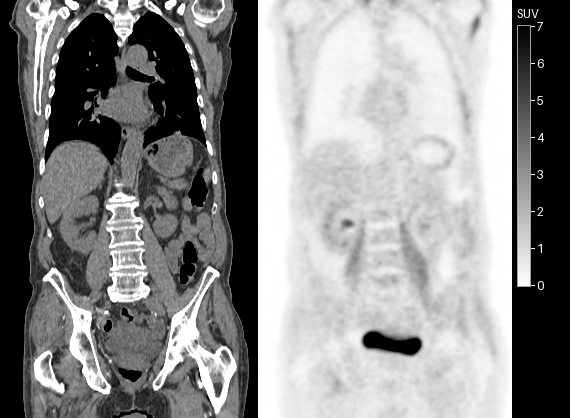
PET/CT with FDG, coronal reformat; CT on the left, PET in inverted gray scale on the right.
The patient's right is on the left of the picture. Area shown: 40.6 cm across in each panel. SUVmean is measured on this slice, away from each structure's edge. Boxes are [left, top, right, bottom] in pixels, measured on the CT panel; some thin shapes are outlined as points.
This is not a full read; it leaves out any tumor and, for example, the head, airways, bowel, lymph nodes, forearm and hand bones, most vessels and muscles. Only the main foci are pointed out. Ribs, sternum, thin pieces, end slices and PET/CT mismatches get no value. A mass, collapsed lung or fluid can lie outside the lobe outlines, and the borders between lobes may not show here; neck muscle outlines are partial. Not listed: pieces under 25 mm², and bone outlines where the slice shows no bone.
The plane lies in the middle of the trunk.
Right adrenal at [95, 178, 103, 188]. Bladder, [103, 330, 163, 355], peak above the display maximum of SUV 7. Left kidney, [153, 214, 177, 237] and [158, 187, 175, 209], mean SUV 1.8. Right kidney [59, 195, 98, 254]: mean SUV 1.9. Liver, [43, 142, 107, 222], mean SUV 1.3. Lower lobe of the left lung [143, 94, 205, 147] and [150, 96, 161, 115]: mean SUV 0.4. Lower lobe of the right lung, [44, 67, 119, 160], mean SUV 0.4. The upper lobe of the left lung is at [129, 13, 196, 98], mean SUV 0.4. Upper lobe of the right lung, [53, 13, 117, 98], mean SUV 0.3. Pancreas [167, 178, 186, 188]: mean SUV 1.2. Spleen at [204, 171, 208, 179]. Stomach with its contents [154, 135, 192, 177]: mean SUV 0.9. The left atrium is at [106, 88, 143, 119], mean SUV 1.3. Aorta, [120, 133, 142, 186] and [128, 45, 147, 66], mean SUV 1.1. Left iliac vein [145, 294, 164, 316] and [151, 287, 153, 290]: mean SUV 1.0. The pulmonary artery is at [140, 64, 154, 74], mean SUV 1.2. Left gluteus medius [211, 279, 233, 338]: mean SUV 1.4. The right gluteus medius is at [30, 283, 59, 353], mean SUV 1.0. Left gluteus minimus, [197, 292, 213, 342], mean SUV 1.8. The right gluteus minimus is at [59, 300, 72, 342], mean SUV 1.4. Left iliopsoas muscle, outline 144,223 147,223 163,255 163,260 166,262 176,294 180,296 184,291 193,287 201,276 196,293 186,305 173,314 169,312 162,296 156,290 148,271 148,262 145,256 146,242 141,235, mean SUV 2.4. Right psoas muscle, [85, 216, 109, 295], mean SUV 2.3. Right iliopsoas muscle [67, 285, 92, 308]: mean SUV 1.2. The left iliac bone, acetabulum and ischium are at outline 208,266 216,270 218,275 214,276 213,280 210,281 196,309 194,325 198,335 183,338 178,343 177,350 182,354 182,359 166,373 160,387 153,389 153,379 156,373 164,366 172,317 186,306 197,293, mean SUV 1.2. The right iliac bone, acetabulum and ischium are at outline 51,268 55,268 61,277 64,290 70,301 89,313 89,336 100,374 110,386 108,393 101,393 97,389 90,387 82,372 83,366 81,362 71,353 70,339 73,333 71,311 50,281 43,280 43,277, mean SUV 1.1. The sacrum is at [109, 292, 145, 301], mean SUV 1.1. The left clavicle is at [165, 0, 174, 8]. The right clavicle is at [65, 0, 77, 8], mean SUV 1.1. Left femur [176, 334, 235, 413]: mean SUV 0.6. The right femur is at [34, 351, 63, 393], mean SUV 0.4. Left humerus, [191, 0, 223, 23], mean SUV 0.5. Right humerus, [26, 0, 50, 20], mean SUV 0.5. The left scapula is at [178, 4, 184, 14] and [195, 19, 205, 25]. Right scapula outline 63,6 67,7 68,14 66,18 62,18 59,14 56,15 45,43 39,96 40,111 37,113 34,110 34,62 37,36 35,22 45,19 51,9 58,11: mean SUV 1.1. Vertebrae (parts of 9 levels) [128, 0, 135, 1] and [98, 0, 117, 10] and [129, 0, 146, 8] and [118, 11, 130, 14] and [114, 15, 131, 33] and [118, 32, 128, 38] and [109, 193, 133, 200] and [107, 202, 138, 222] and [106, 225, 143, 246] and [110, 247, 145, 269] and [108, 272, 147, 290]: mean SUV 1.5. The right ribs are at [106, 15, 111, 18] and [68, 21, 77, 31] and [57, 39, 63, 48] and [52, 54, 58, 65] and [50, 69, 53, 81] and [48, 86, 53, 98] and [45, 105, 50, 119] and [43, 129, 48, 147] and [40, 159, 43, 173] and [38, 197, 42, 207] and [47, 229, 50, 237]. The left ribs are at [145, 2, 161, 14] and [134, 15, 138, 20] and [175, 28, 182, 36] and [185, 45, 191, 53] and [190, 60, 196, 70] and [195, 79, 199, 89] and [197, 96, 202, 108] and [200, 114, 205, 130] and [206, 141, 211, 155] and [212, 172, 215, 183] and [211, 204, 215, 213].
Increased uptake in or close to the right kidney lies at [86, 221, 92, 226]; SUV up to 4.7 here.
A focus of increased uptake lies in the left arm or shoulder, at [213, 17, 221, 33]; SUV up to 4.0 here. There is a focus of increased uptake in the lower neck, right of the midline, next to the spine (SUV up to 3.4 here), at [108, 0, 111, 1]. Uptake next to a vertebra can come from degenerative change or muscle, though infection, inflammation or a tumor can look alike.